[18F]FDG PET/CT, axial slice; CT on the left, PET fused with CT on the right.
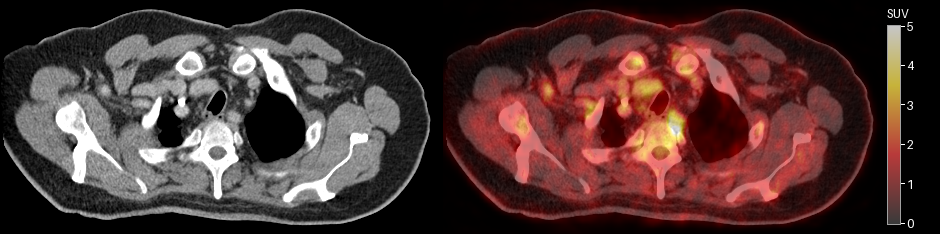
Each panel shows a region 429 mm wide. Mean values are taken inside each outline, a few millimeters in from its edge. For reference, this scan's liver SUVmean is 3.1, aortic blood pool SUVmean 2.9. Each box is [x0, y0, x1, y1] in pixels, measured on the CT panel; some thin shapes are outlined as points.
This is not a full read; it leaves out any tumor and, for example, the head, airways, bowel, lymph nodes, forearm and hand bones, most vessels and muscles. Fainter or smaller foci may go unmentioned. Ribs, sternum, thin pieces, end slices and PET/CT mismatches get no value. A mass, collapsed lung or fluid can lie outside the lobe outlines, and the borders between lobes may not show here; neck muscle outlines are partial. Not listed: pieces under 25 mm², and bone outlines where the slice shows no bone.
Lower neck and top of the chest.
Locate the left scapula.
Outline 353,133 366,134 367,139 356,143 348,159 328,178 326,188 333,193 332,197 324,200 315,190 307,188 289,201 284,198 297,185 321,179 342,161 349,153.
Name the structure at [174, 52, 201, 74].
Right clavicle, SUVmean 2.6.
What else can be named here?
Right scapula: outline 79,106 101,149 122,170 105,156 91,151 85,158 83,180 73,179 72,154 78,141 73,134 62,130 57,122 and [136, 178, 146, 193]; SUVmean 1.9
Left clavicle: [233, 53, 255, 73]; SUVmean 2.4
Left thyroid lobe: [228, 77, 235, 86]
Right ribs: [143, 99, 159, 127] and [182, 131, 198, 146] and [140, 148, 171, 162]
Left upper lobe: [246, 89, 303, 161]; SUVmean 0.7, well below the liver
Right deep back muscles: [175, 163, 210, 189]; SUVmean 1.4
Left ribs: outline 264,53 282,68 296,104 287,93 275,90 269,84 268,73 261,61 and [306, 122, 319, 148] and [236, 135, 241, 143]
Right upper lobe: [158, 109, 180, 145]
Right humerus: [56, 100, 78, 121]
Left deep back muscles: [223, 165, 254, 192]; SUVmean 1.1
Vertebra: outline 220,125 230,129 237,159 220,174 220,196 215,198 214,174 209,166 200,159 181,159 181,156 196,151 206,131 216,131; SUVmean 2.5
A focus of increased uptake lies in the lower neck or upper chest, near the midline, next to the spine, at [226, 119, 236, 135]; peak above SUV 5, the top of the scale. At the edge of a vertebra, degenerative change or muscle can take up FDG; infection, inflammation or a tumor can look the same.